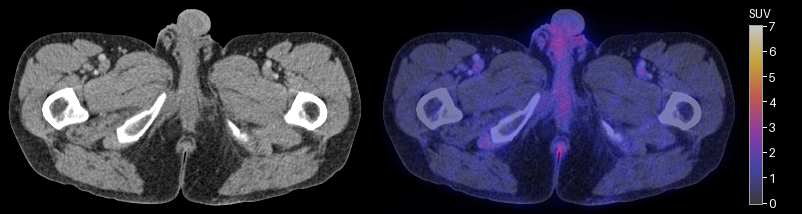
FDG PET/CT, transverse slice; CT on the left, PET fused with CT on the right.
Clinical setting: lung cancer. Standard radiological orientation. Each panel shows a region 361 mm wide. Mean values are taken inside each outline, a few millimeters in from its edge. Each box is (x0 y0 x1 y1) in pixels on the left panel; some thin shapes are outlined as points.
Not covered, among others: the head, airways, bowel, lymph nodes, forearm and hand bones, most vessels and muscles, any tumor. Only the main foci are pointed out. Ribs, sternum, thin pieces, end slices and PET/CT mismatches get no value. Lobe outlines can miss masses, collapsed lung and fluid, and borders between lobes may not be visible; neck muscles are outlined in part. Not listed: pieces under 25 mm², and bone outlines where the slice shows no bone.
Pelvis.
Left gluteus maximus (228 146 316 191): SUVmean about 0.9. Right gluteus maximus, (54 146 139 190), SUVmean about 0.8. Left inferior pubic (ischiopubic) ramus and ischium at (228 122 245 141). Right inferior pubic (ischiopubic) ramus and ischium outline 163,92 164,101 141,136 133,141 120,141 117,129 135,115 150,109: SUVmean about 1.1. The left femur is at (286 92 326 129), SUVmean about 0.9. The right femur is at (42 87 87 128), SUVmean about 0.8.